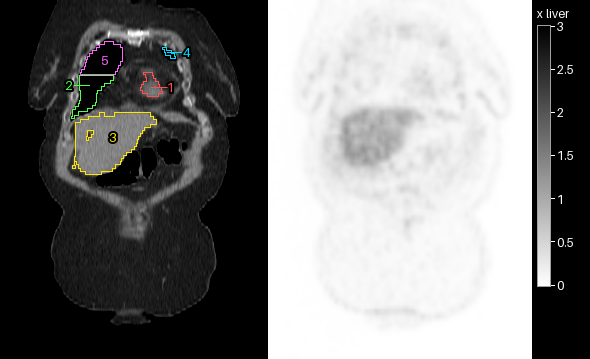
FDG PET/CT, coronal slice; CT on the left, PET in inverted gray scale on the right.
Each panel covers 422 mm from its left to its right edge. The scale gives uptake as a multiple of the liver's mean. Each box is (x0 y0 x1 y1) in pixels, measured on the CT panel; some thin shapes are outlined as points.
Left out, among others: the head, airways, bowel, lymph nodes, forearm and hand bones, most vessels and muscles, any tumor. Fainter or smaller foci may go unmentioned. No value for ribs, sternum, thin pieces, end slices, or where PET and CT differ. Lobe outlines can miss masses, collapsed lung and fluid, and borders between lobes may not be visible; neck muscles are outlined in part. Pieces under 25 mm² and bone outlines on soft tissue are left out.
The plane lies in the front part of the trunk.
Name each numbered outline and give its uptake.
1: right ventricle
2: right middle lobe, mean uptake 0.2 times the liver's
3: liver, mean uptake on this slice 0.9 times the whole liver's mean
4: left upper lobe
5: right upper lobe, mean uptake 0.2 times the liver's
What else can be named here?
Stomach: (151 125 158 130)
Sternum: (127 31 144 46)
Right ribs: (107 28 109 33) and (91 41 98 46) and (72 75 77 83) and (71 91 77 99)
Left rib: (189 97 193 102)